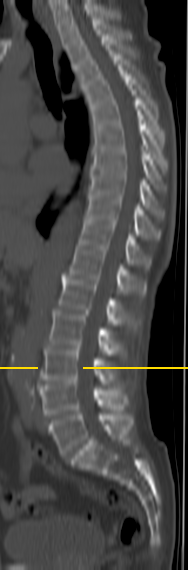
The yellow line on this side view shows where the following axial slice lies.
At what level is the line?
The line runs through the body of L3.
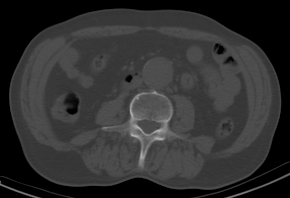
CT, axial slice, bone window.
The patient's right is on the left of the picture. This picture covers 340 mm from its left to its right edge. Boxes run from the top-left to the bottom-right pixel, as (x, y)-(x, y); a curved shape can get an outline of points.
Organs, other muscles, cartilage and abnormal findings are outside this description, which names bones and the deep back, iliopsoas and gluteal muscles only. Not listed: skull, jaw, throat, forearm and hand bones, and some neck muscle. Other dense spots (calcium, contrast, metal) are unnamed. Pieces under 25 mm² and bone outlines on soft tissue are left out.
On this slice:
L3 vertebra: outline (152, 91) (165, 96) (170, 102) (172, 114) (167, 127) (179, 137) (154, 140) (147, 148) (140, 167) (140, 141) (128, 132) (123, 134) (103, 128) (126, 123) (131, 118) (129, 108) (133, 98) (137, 94)
Left deep back muscles: (149, 144)-(200, 177)
Right deep back muscles: (84, 136)-(137, 175)
Left psoas: (174, 97)-(192, 132)
Right psoas: (97, 97)-(122, 124)